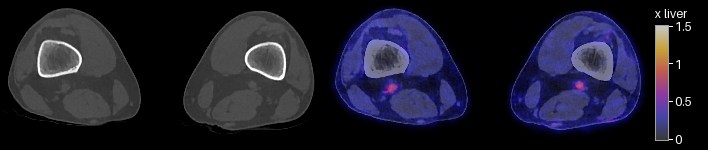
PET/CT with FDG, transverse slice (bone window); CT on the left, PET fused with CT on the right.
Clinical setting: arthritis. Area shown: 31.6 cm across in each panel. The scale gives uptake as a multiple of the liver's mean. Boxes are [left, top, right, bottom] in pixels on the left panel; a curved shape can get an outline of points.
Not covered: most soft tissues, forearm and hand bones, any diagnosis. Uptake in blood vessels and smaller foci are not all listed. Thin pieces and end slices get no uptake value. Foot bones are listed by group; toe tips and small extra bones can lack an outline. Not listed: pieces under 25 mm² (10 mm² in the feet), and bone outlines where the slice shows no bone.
Thighs.
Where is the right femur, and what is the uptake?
At [37, 38, 82, 77]; mean uptake 0.1 times the liver's.
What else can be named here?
Left femur: [244, 40, 286, 79]; mean uptake 0.1 times the liver's